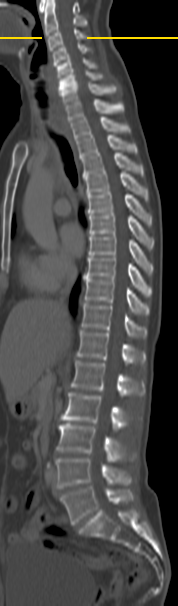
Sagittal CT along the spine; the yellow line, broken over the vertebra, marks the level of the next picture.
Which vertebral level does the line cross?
Level: C3.
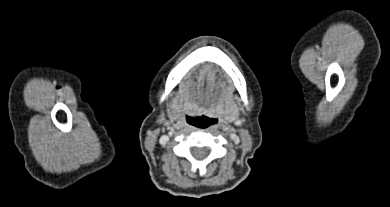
Transverse CT slice, soft-tissue window.
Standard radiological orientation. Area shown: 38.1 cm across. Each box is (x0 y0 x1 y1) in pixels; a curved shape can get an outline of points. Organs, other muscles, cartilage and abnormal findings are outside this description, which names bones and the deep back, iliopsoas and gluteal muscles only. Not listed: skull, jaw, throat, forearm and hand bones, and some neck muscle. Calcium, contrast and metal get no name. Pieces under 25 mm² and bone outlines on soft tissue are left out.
C3 vertebra: (174 134 226 174). The left humerus is at (325 62 344 101). Right humerus at (51 102 71 132).